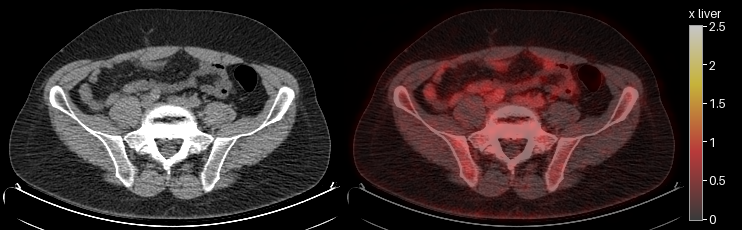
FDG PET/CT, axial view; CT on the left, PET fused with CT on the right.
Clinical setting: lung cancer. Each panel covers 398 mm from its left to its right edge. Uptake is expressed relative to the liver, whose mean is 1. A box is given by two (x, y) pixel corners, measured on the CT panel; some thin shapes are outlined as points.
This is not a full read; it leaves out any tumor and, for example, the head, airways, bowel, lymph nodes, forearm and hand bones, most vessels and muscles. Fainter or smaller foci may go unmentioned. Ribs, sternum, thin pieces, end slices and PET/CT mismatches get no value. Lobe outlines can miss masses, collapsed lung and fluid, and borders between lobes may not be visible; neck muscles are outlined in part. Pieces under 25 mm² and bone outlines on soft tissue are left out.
Pelvic level.
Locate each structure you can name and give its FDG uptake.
Left iliac artery at (189, 96)-(200, 107). The right iliac artery is at (150, 89)-(160, 99). Left iliac vein: (168, 96)-(191, 109). The right iliac vein is at (141, 96)-(153, 108). Left deep back muscles (172, 163)-(199, 197): mean uptake 0.2 times the liver's. The right deep back muscles are at (135, 159)-(163, 194), mean uptake 0.2 times the liver's. Left gluteus maximus at (223, 177)-(232, 183). The right gluteus maximus is at (104, 176)-(114, 182). The left gluteus medius is at outline (289, 111) (293, 113) (290, 129) (274, 149) (246, 167) (234, 171) (225, 168) (229, 155) (238, 143) (270, 128), mean uptake 0.2 times the liver's. Right gluteus medius outline (52, 110) (69, 119) (98, 142) (111, 161) (110, 168) (93, 163) (72, 150) (55, 131) (50, 117): mean uptake 0.3 times the liver's. Left iliopsoas, (202, 96)-(273, 135), mean uptake 0.2 times the liver's. The right iliopsoas is at (72, 97)-(140, 132), mean uptake 0.3 times the liver's. The left ilium is at outline (283, 87) (292, 90) (293, 97) (280, 119) (252, 134) (240, 136) (227, 151) (217, 180) (206, 191) (202, 173) (215, 140) (248, 133) (259, 127), mean uptake 0.5 times the liver's. Right ilium, outline (55, 86) (62, 90) (70, 109) (90, 128) (121, 138) (126, 157) (133, 167) (133, 180) (129, 186) (117, 177) (114, 162) (105, 145) (77, 121) (52, 105) (50, 92), mean uptake 0.6 times the liver's. Sacrum, (124, 122)-(212, 169), mean uptake 0.6 times the liver's. Vertebra: (153, 107)-(186, 116).